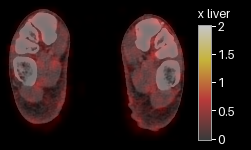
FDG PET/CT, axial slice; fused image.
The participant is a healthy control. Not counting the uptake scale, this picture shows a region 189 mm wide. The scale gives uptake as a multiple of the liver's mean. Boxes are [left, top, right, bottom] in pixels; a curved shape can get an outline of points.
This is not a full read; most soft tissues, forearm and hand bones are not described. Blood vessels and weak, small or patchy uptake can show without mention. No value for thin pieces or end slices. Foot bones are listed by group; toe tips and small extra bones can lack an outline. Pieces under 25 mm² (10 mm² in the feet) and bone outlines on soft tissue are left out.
The slice passes through the ankles or feet.
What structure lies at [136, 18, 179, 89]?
Left tarsal and metatarsal bones, mean uptake 0.1 times the liver's.
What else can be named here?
Right tarsal and metatarsal bones: [13, 13, 56, 84]; mean uptake 0.1 times the liver's